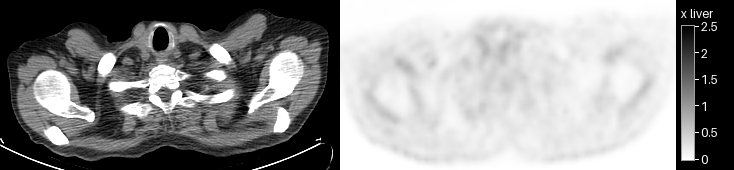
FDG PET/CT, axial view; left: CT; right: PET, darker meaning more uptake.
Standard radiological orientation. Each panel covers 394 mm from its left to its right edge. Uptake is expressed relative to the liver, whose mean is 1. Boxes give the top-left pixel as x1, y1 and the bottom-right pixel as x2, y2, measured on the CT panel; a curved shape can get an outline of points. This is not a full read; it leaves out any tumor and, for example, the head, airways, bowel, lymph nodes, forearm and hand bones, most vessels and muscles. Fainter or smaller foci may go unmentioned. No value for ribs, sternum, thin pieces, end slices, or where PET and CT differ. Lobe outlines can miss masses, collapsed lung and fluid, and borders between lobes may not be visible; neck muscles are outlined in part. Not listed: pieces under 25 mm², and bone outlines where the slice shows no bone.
The slice passes through the thoracic inlet.
Right thyroid lobe at x1=141 y1=39 x2=148 y2=56. The left deep back muscles are at x1=173 y1=107 x2=197 y2=129. Right deep back muscles: x1=143 y1=107 x2=164 y2=128. The left clavicle is at x1=211 y1=45 x2=230 y2=64. Right clavicle at x1=98 y1=54 x2=113 y2=77. Left humerus at x1=268 y1=50 x2=304 y2=90. Right humerus: x1=33 y1=69 x2=70 y2=111. Left scapula at x1=248 y1=83 x2=291 y2=111 and x1=274 y1=108 x2=290 y2=130. Right scapula: x1=53 y1=100 x2=93 y2=121 and x1=43 y1=126 x2=67 y2=144. The vertebrae (parts of three levels) are at x1=149 y1=65 x2=174 y2=77 and x1=149 y1=75 x2=178 y2=92 and x1=172 y1=92 x2=195 y2=107 and x1=149 y1=96 x2=179 y2=112 and x1=137 y1=104 x2=150 y2=116. Right ribs: x1=110 y1=79 x2=148 y2=91 and x1=121 y1=103 x2=140 y2=113. Left ribs at x1=206 y1=69 x2=226 y2=80 and x1=176 y1=71 x2=186 y2=79 and x1=187 y1=91 x2=231 y2=102.